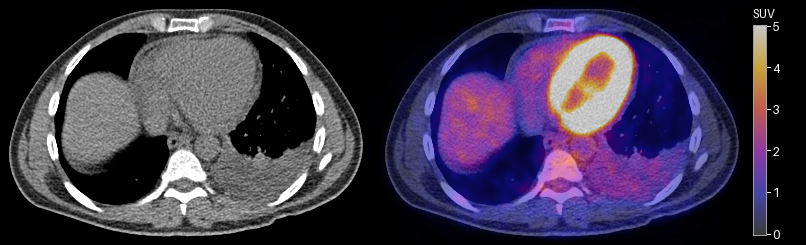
PET/CT with FDG, axial view; left: CT; right: fused PET/CT.
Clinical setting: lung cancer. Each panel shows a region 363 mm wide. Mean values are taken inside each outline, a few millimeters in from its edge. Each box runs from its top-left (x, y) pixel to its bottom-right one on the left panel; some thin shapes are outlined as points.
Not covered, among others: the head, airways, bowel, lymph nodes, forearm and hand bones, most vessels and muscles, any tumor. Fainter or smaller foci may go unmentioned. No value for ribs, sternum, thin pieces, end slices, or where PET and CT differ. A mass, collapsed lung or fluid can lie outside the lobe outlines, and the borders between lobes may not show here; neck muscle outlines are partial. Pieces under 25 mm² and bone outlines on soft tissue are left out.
Lower chest and upper abdomen.
Structures:
Liver: (63, 74) to (137, 162); SUVmean 2.2
Left lower lobe: (237, 77) to (314, 135); SUVmean 0.8, well below the liver
Right lower lobe: outline (66, 84) (69, 88) (63, 106) (59, 146) (60, 153) (75, 171) (99, 174) (113, 166) (138, 141) (165, 137) (168, 156) (159, 176) (142, 196) (123, 203) (98, 202) (78, 190) (72, 182) (60, 160) (55, 128) (55, 115); SUVmean 0.8, well below the liver
Right middle lobe: (66, 34) to (145, 85); SUVmean 0.4, well below the liver
Left upper lobe: (249, 34) to (300, 93); SUVmean 1.1, below the liver
Myocardium: outline (224, 38) (239, 38) (249, 44) (256, 57) (256, 77) (253, 94) (242, 113) (231, 122) (217, 125) (214, 121) (238, 102) (243, 91) (247, 60) (242, 49) (234, 45) (224, 46) (202, 76) (186, 90) (183, 100) (178, 92) (184, 78) (200, 58); above SUV 5, the top of the scale
Left atrium: (184, 104) to (209, 123)
Right atrium: (132, 70) to (176, 126); SUVmean 1.7, below the liver
Left ventricle: (184, 46) to (246, 120); SUVmean 4.7, well above the liver
Right ventricle: (146, 37) to (223, 94); SUVmean 3.0, above the liver
Aorta: (195, 134) to (220, 159); SUVmean 2.1, similar to the liver
Inferior vena cava: (144, 121) to (166, 134)
Left deep back muscles: (189, 198) to (236, 222); SUVmean 0.9
Right deep back muscles: (140, 198) to (179, 222); SUVmean 1.0
Left scapula: (320, 155) to (329, 167)
Sternum: (169, 18) to (199, 30)
Vertebrae (parts of two levels): (167, 151) to (203, 181) and (164, 189) to (206, 202) and (181, 205) to (186, 213); SUVmean 2.5
Right ribs: (66, 47) to (88, 74) and (49, 94) to (59, 114) and (47, 135) to (57, 160) and (137, 176) to (167, 205) and (66, 183) to (100, 211)
Left ribs: (289, 50) to (306, 74) and (314, 94) to (322, 114) and (314, 129) to (323, 153) and (267, 175) to (305, 205) and (202, 177) to (213, 192)